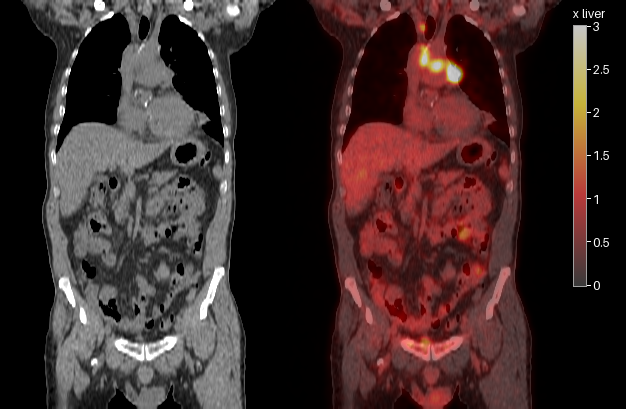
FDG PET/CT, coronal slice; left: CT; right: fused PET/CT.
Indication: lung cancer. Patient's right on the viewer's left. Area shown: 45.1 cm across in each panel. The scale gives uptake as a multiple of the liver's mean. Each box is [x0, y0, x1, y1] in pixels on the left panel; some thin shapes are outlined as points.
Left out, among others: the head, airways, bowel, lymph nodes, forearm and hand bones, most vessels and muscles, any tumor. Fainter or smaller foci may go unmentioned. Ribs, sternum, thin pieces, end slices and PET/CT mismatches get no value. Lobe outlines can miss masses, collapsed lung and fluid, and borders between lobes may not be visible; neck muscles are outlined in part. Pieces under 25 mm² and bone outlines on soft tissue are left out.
The plane lies in the middle of the trunk.
| Structure | Location | Uptake |
|---|---|---|
| bladder | [136, 337, 141, 342] | - |
| gallbladder | [94, 175, 105, 180] | - |
| liver | [57, 122, 169, 214] | mean uptake on this slice 0.9 times the whole liver's mean |
| lower lobe of the left lung | [212, 134, 222, 143] and [204, 128, 207, 133] | - |
| lower lobe of the right lung | outline 73,106 90,106 91,109 98,109 99,112 103,112 104,116 110,116 115,121 113,124 106,124 105,121 78,121 77,124 71,124 69,130 63,134 61,143 56,149 58,134 64,121 64,112 66,109 72,109 | about 0.2 x liver |
| middle lobe of the right lung | [67, 81, 120, 118] | about 0.2 x liver |
| upper lobe of the left lung | [158, 16, 222, 136] | about 0.2 x liver |
| upper lobe of the right lung | [69, 16, 129, 83] | about 0.2 x liver |
| pancreas | [113, 190, 129, 224] and [149, 172, 176, 186] | about 0.8 x liver |
| spleen | [213, 162, 220, 177] | - |
| stomach with its contents | [170, 137, 205, 164] | about 0.5 x liver |
| heart muscle | outline 164,94 176,94 192,109 194,116 192,127 184,136 168,139 167,136 157,136 156,133 152,133 150,130 148,116 160,131 169,131 170,134 174,134 175,131 181,131 186,124 188,116 183,106 179,102 174,102 173,99 162,99 | about 0.4 x liver |
| left atrium | [155, 100, 158, 102] | - |
| right atrium | [116, 97, 145, 130] | about 0.8 x liver |
| left ventricle | [148, 100, 187, 133] | about 0.7 x liver |
| aorta | [140, 44, 157, 61] | about 0.7 x liver |
| left external iliac or femoral artery | [177, 315, 181, 321] | - |
| right femoral artery | [94, 359, 96, 364] | - |
| right external iliac or femoral artery | [106, 322, 108, 327] | - |
| left external iliac or femoral vein | [174, 322, 180, 333] | - |
| right external iliac or femoral vein | [105, 325, 110, 336] | - |
| portal or splenic vein | [126, 181, 135, 196] and [148, 187, 156, 193] and [110, 165, 115, 171] | - |
| pulmonary artery | [136, 66, 164, 83] | about 0.8 x liver |
| left gluteus medius | [224, 300, 228, 311] | - |
| left gluteus minimus | [214, 284, 224, 321] | - |
| left iliopsoas muscle | [182, 281, 213, 358] | about 0.4 x liver |
| right iliopsoas muscle | [75, 297, 102, 358] | about 0.4 x liver |
| left pubis | [146, 337, 175, 361] | about 1.1 x liver |
| left iliac bone | outline 215,269 223,269 223,274 217,281 213,299 206,306 205,317 200,317 200,309 204,300 207,299 | - |
| right pubis | [116, 340, 143, 361] | about 1.1 x liver |
| right iliac bone | [59, 278, 74, 305] and [80, 309, 85, 321] | about 0.7 x liver |
| left clavicle | [185, 0, 192, 8] | - |
| right clavicle | [94, 0, 103, 11] | - |
| left humerus | [227, 6, 238, 15] | - |
| right ribs | [102, 12, 112, 21] and [85, 28, 90, 36] and [73, 50, 77, 58] and [66, 69, 69, 77] and [62, 87, 66, 96] and [60, 106, 63, 115] and [54, 125, 58, 133] and [52, 150, 55, 164] | - |
| left ribs | [179, 16, 189, 24] and [198, 34, 203, 40] and [208, 50, 213, 58] and [213, 69, 217, 77] and [217, 87, 220, 96] and [220, 106, 223, 115] and [223, 128, 227, 136] and [226, 153, 228, 161] and [222, 181, 226, 189] | - |
Increased uptake in the chest, left of the midline, next to the pulmonary artery and the aorta covers [133, 44, 176, 83] (peak above the display maximum of 3 x liver). There is a focus of increased uptake in the chest, near the midline (up to 1.9 x liver), at [134, 25, 139, 30].